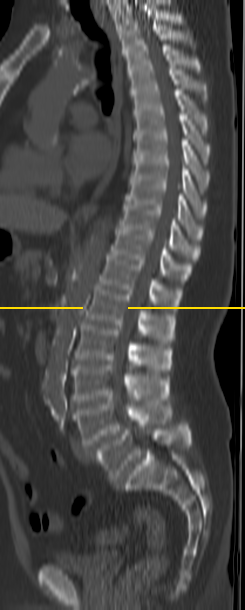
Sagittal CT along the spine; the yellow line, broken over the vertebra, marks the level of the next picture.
The line runs through the body of L1.
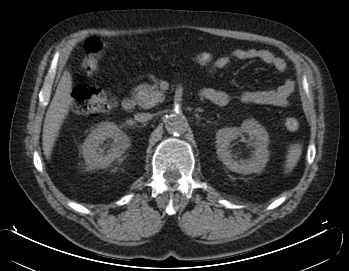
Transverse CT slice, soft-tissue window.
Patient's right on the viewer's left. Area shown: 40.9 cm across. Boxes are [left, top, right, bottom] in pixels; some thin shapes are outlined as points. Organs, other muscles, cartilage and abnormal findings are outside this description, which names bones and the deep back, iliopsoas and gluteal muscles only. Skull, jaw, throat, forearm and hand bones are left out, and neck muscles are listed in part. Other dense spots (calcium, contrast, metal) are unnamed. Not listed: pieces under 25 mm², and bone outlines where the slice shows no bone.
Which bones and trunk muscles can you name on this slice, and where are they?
[{"structure": "part of T12", "location": "[166, 202, 173, 214] and [159, 185, 166, 192] and [178, 186, 183, 190]"}, {"structure": "L1 vertebra", "location": "[147, 139, 206, 197]"}, {"structure": "left 10th rib", "location": "[308, 144, 314, 162]"}, {"structure": "left 11th rib", "location": "[268, 197, 284, 209]"}, {"structure": "left 12th rib", "location": "[219, 200, 242, 208]"}, {"structure": "right 10th rib", "location": "[34, 152, 41, 171]"}, {"structure": "right 11th rib", "location": "[68, 202, 88, 213]"}, {"structure": "right 12th rib", "location": "[116, 196, 131, 204]"}, {"structure": "left deep back muscles", "location": "[179, 195, 245, 239]"}, {"structure": "right deep back muscles", "location": "[100, 197, 164, 240]"}]